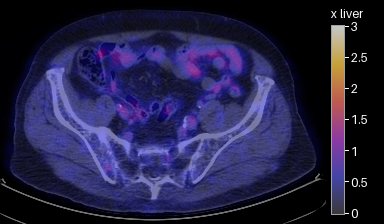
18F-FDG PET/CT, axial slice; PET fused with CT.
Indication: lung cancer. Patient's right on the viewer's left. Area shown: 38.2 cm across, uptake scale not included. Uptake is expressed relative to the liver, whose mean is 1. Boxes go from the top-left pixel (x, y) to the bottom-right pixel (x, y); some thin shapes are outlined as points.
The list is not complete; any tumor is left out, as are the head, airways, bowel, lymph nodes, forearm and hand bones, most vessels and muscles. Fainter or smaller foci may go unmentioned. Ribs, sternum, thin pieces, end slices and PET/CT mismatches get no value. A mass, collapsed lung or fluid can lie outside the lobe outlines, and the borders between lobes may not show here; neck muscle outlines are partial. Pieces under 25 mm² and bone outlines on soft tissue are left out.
Pelvis.
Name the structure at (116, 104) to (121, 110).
Right iliac artery.
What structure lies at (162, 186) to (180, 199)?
Left deep back muscles, mean uptake 0.4 times the liver's.
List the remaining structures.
Right deep back muscles: (126, 183) to (148, 197); mean uptake 0.4 times the liver's
Left ilium: outline (257, 76) (266, 77) (273, 82) (258, 123) (224, 147) (203, 176) (193, 182) (190, 166) (200, 143) (200, 135) (226, 131) (248, 114) (259, 92); mean uptake 0.4 times the liver's
Left iliac vein: (186, 119) to (196, 129)
Right iliac vein: (120, 109) to (128, 119)
Left iliac artery: (197, 102) to (202, 107)
Left gluteus medius: outline (278, 102) (285, 106) (289, 120) (284, 146) (275, 153) (240, 159) (213, 169) (222, 154) (265, 132) (272, 125); mean uptake 0.4 times the liver's
Left iliopsoas: (197, 85) to (257, 132); mean uptake 0.4 times the liver's
Left gluteus maximus: (190, 161) to (272, 199); mean uptake 0.4 times the liver's
Right ilium: outline (56, 68) (63, 69) (60, 80) (72, 111) (88, 125) (106, 130) (104, 144) (115, 163) (113, 183) (104, 179) (84, 140) (62, 124) (55, 114) (51, 85) (45, 74); mean uptake 0.5 times the liver's
Left gluteus minimus: outline (269, 97) (272, 98) (272, 111) (267, 127) (251, 138) (235, 142) (257, 125)
Right gluteus minimus: outline (45, 85) (48, 88) (52, 111) (75, 136) (57, 129) (45, 118) (41, 94)
Right iliopsoas: (66, 86) to (114, 125); mean uptake 0.5 times the liver's
Right gluteus maximus: outline (48, 157) (59, 158) (89, 172) (113, 190) (114, 196) (94, 194) (60, 177) (48, 166); mean uptake 0.4 times the liver's
Right gluteus medius: (24, 107) to (92, 166); mean uptake 0.4 times the liver's
Sacrum: (104, 131) to (199, 198); mean uptake 0.4 times the liver's